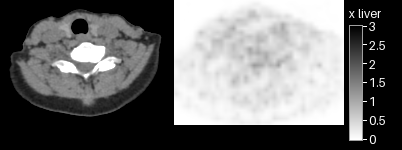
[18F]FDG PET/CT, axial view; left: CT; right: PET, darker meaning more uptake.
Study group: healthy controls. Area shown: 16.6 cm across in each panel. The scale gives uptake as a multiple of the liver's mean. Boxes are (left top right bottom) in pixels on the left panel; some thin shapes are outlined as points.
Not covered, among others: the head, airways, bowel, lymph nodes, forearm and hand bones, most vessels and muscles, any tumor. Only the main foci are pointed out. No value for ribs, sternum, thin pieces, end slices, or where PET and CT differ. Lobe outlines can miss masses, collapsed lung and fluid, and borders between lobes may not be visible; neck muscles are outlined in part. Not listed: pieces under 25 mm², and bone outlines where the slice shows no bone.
Lower neck.
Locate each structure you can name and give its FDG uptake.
Outlined structures:
Left lobe of the thyroid: (89 24 97 35)
Right lobe of the thyroid: (61 23 71 37)
Left paraspinal muscles (part): (95 74 118 94); about 0.3 x liver
Right paraspinal muscles (part): (50 75 80 96); about 0.4 x liver
Cervical vertebrae (parts of two levels): (72 43 103 61) and (93 51 120 71) and (52 60 75 71); about 0.7 x liver